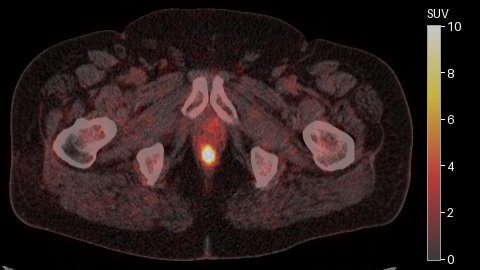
PET/CT with FDG, axial view; fused image.
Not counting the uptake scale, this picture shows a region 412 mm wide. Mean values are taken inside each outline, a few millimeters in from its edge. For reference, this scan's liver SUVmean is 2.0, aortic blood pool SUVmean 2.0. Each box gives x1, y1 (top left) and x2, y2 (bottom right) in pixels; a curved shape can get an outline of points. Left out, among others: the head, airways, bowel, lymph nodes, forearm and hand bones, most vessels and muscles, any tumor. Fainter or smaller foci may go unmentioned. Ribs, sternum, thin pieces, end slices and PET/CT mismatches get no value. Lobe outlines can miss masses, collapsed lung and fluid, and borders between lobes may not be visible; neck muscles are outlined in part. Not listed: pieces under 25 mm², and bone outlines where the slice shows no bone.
Pelvis.
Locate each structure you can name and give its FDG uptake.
| Structure | Location | Uptake |
|---|---|---|
| left gluteus maximus | x1=227 y1=167 x2=371 y2=228 | SUVmean 0.6 |
| right gluteus maximus | x1=48 y1=167 x2=187 y2=228 | SUVmean 0.6 |
| left iliopsoas | x1=301 y1=98 x2=323 y2=120 | SUVmean 0.8 |
| right iliopsoas | x1=96 y1=86 x2=121 y2=109 | SUVmean 0.8 |
| left ischium | x1=250 y1=147 x2=277 y2=186 | SUVmean 1.3 |
| left pubic bone | x1=210 y1=77 x2=238 y2=125 | SUVmean 1.4 |
| right ischium | x1=136 y1=143 x2=163 y2=185 | SUVmean 1.3 |
| right pubic body | x1=182 y1=77 x2=207 y2=119 | SUVmean 1.3 |
| left femur | x1=303 y1=120 x2=354 y2=170 | SUVmean 1.1 |
| right femur | x1=53 y1=117 x2=116 y2=167 | SUVmean 0.9 |
Further areas of uptake in the abdomen or pelvis: x1=201 y1=143 x2=215 y2=165; peak above SUV 10, the top of the scale.